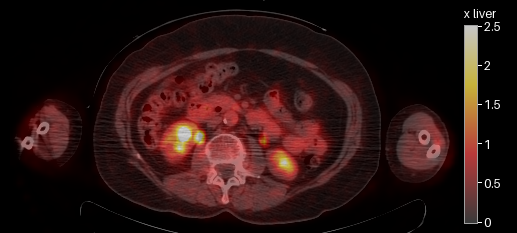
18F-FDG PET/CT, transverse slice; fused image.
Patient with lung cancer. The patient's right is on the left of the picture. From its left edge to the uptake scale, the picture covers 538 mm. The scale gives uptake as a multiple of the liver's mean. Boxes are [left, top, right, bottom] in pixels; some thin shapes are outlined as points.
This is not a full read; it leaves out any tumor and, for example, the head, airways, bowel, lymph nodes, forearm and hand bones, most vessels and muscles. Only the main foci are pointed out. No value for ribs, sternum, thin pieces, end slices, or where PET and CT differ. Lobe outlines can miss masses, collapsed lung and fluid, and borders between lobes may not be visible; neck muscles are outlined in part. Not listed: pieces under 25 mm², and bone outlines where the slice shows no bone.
The slice passes through the abdomen.
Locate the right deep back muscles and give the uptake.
At [165, 180, 219, 204]; mean uptake 0.4 times the liver's.
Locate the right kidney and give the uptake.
At [160, 121, 197, 162]; mean uptake 1.6 times the liver's.
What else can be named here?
Pancreas: [209, 95, 235, 107]
Aorta: [223, 110, 237, 125]
Left psoas: [248, 141, 263, 172]; mean uptake 0.3 times the liver's
Left deep back muscles: [232, 181, 282, 209]; mean uptake 0.4 times the liver's
Left kidney: [266, 149, 297, 180]; mean uptake 1.4 times the liver's
Inferior vena cava: [207, 117, 220, 126]
Vertebrae (parts of two levels): [205, 134, 258, 183] and outline 216,177 219,177 224,185 226,185 231,178 235,178 238,182 238,184 231,185 227,189 228,201 225,203 222,201 222,188 218,184 213,183; mean uptake 0.6 times the liver's
Right psoas: [192, 142, 205, 171]; mean uptake 0.5 times the liver's
On PET there is increased uptake at [281, 159, 287, 165], in or next to the left kidney (peak over 2.5 x liver, where the scale ends). Increased uptake in or close to the right kidney lies at [177, 126, 190, 150] and [195, 132, 202, 142]; brightest of these: peak over 2.5 x liver, where the scale ends.